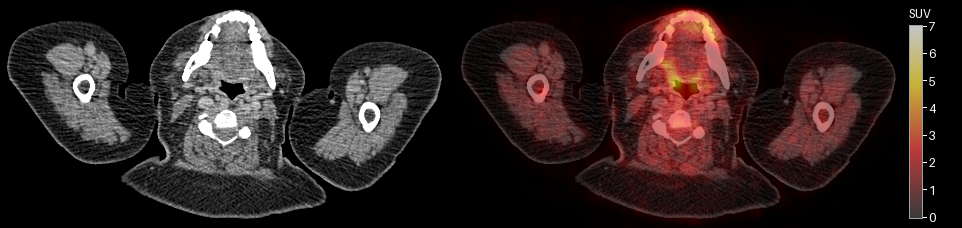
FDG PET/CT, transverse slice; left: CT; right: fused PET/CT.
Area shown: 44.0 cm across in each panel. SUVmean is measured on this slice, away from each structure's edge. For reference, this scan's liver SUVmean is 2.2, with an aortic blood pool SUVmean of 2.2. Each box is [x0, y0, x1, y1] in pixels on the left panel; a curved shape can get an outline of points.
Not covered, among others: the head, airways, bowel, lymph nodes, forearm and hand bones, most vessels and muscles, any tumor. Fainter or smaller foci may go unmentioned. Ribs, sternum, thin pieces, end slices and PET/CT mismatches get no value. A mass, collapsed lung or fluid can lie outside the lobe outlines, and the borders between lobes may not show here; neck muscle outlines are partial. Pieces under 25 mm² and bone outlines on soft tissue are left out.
Level of the middle cervical spine.
Outlined structures:
Left humerus: [359, 101, 379, 131]; SUVmean about 1.6
Right humerus: [73, 74, 94, 102]; SUVmean about 1.6
Cervical vertebrae (parts of two levels): [215, 109, 235, 127] and [199, 113, 206, 118] and [199, 120, 214, 138] and [239, 126, 249, 136] and [219, 139, 232, 144]; SUVmean about 2.6
Focal uptake at the level of the middle of the neck, near the midline, in front of the spine, at [206, 58, 255, 93]: peak SUV 5.3 in this picture. Focal uptake at the level of the middle of the neck, over 4 cm in front of the spine, at [222, 11, 264, 43]: peak SUV 4.5 in this picture. A focus of increased uptake lies at the level of the middle of the neck, over 4 cm in front of the spine, near the midline, at [209, 19, 221, 32]; peak SUV 3.5 in this picture.